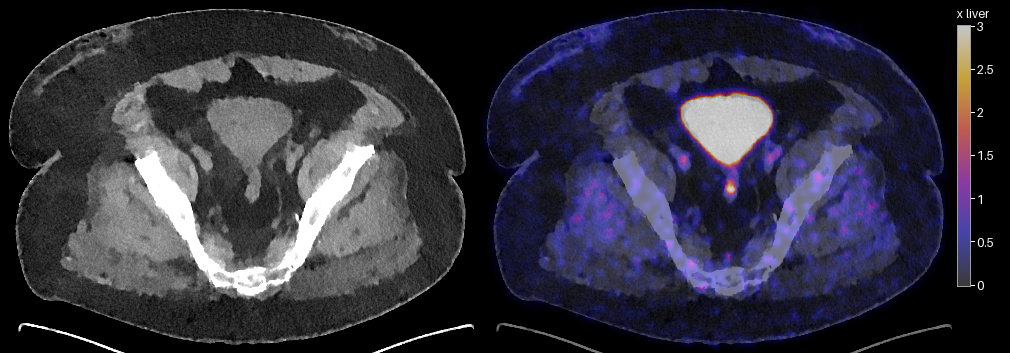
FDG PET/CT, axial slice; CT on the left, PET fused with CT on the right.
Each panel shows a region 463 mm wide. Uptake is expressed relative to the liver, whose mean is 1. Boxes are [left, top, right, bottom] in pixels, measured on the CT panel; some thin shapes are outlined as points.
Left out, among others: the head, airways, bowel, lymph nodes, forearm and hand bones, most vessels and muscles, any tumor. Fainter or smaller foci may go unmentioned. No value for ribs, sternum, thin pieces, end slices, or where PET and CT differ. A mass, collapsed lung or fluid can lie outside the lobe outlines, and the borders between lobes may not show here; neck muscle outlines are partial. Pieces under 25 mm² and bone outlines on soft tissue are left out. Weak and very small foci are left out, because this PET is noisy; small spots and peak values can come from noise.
Pelvis.
| Structure | Location | Uptake |
|---|---|---|
| urinary bladder | [219, 101, 288, 164] | peak above 3 times the liver's mean, the top of the scale |
| left iliac artery | [296, 145, 304, 156] | - |
| right iliac artery | [191, 145, 201, 154] | - |
| left iliac vein | [285, 152, 296, 171] | - |
| right iliac vein | [199, 152, 212, 170] | - |
| left gluteus maximus | [291, 235, 417, 296] | mean uptake 0.3 times the liver's |
| right gluteus maximus | [70, 232, 200, 296] | mean uptake 0.2 times the liver's |
| left gluteus medius | [324, 169, 403, 253] | mean uptake 0.5 times the liver's |
| right gluteus medius | [90, 175, 176, 253] | mean uptake 0.5 times the liver's |
| left gluteus minimus | outline 368,157 380,159 383,168 355,201 338,210 336,205 | mean uptake 0.4 times the liver's |
| right gluteus minimus | outline 122,163 135,169 144,187 163,209 167,221 156,218 134,198 119,173 | mean uptake 0.3 times the liver's |
| left iliopsoas | [297, 125, 361, 193] | mean uptake 0.3 times the liver's |
| right iliopsoas | [133, 135, 195, 193] | mean uptake 0.2 times the liver's |
| left ilium | outline 368,145 373,145 374,152 360,165 347,192 328,211 304,261 294,269 292,251 306,204 331,177 346,154 | mean uptake 0.4 times the liver's |
| right ilium | outline 151,153 155,154 168,180 190,204 193,229 207,259 202,267 195,261 188,242 174,227 166,211 154,200 137,169 136,159 | mean uptake 0.3 times the liver's |
| sacrum | [205, 253, 293, 295] | mean uptake 0.4 times the liver's |
On PET there is increased uptake at [203, 93, 294, 164], in or next to the urinary bladder (peak above 3 times the liver's mean, the top of the scale).
There is also increased uptake at [249, 183, 256, 192] (peak above 3 times the liver's mean, the top of the scale).